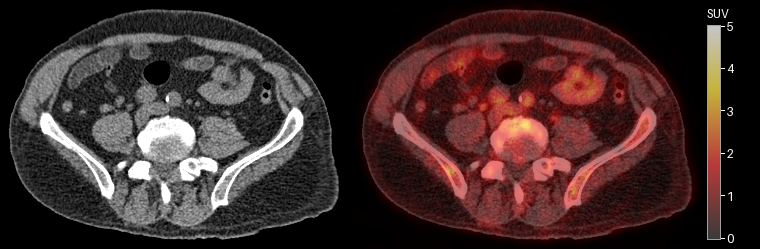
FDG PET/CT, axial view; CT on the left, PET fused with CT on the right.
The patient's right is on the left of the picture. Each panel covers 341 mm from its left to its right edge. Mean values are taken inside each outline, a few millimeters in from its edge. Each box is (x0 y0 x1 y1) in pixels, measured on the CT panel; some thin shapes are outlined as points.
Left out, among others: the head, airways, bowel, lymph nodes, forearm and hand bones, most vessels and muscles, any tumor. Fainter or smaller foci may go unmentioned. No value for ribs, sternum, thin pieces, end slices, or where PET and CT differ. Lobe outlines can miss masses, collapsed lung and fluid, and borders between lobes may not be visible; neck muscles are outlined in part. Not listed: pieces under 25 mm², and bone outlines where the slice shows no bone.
The slice passes through the pelvis.
[{"structure": "left common iliac artery", "location": "(166 91 182 107)"}, {"structure": "right common iliac artery", "location": "(135 86 156 102)", "uptake": "mean SUV 1.7"}, {"structure": "left common iliac vein", "location": "(149 101 168 114)"}, {"structure": "right common iliac vein", "location": "(134 106 150 125)"}, {"structure": "left paraspinal muscles", "location": "(172 186 208 224)", "uptake": "mean SUV 0.8"}, {"structure": "right paraspinal muscles", "location": "(117 180 159 222)", "uptake": "mean SUV 0.9"}, {"structure": "left gluteus medius", "location": "outline 297,137 299,145 291,159 261,177 239,196 232,194 232,186 244,169", "uptake": "mean SUV 0.8"}, {"structure": "right gluteus medius", "location": "outline 47,140 57,141 64,148 73,151 93,174 94,185 90,185 63,157 52,150", "uptake": "mean SUV 0.9"}, {"structure": "left psoas muscle", "location": "(200 117 240 154)", "uptake": "mean SUV 1.0"}, {"structure": "right psoas muscle", "location": "(94 112 131 150)", "uptake": "mean SUV 0.9"}, {"structure": "left iliac bone", "location": "outline 292,108 299,109 302,114 299,130 287,144 244,167 228,189 226,204 212,208 212,192 224,171 273,141", "uptake": "mean SUV 1.9"}, {"structure": "right iliac bone", "location": "outline 43,112 48,112 64,135 105,168 113,183 111,199 101,193 94,172 73,150 41,130", "uptake": "mean SUV 1.4"}, {"structure": "vertebrae (parts of two levels)", "location": "(138 115 193 150) and (180 157 216 174) and (118 162 125 170) and (129 162 150 176) and (134 169 148 179) and (181 171 191 179) and (161 185 170 201)", "uptake": "mean SUV 2.0"}]